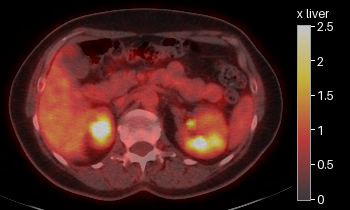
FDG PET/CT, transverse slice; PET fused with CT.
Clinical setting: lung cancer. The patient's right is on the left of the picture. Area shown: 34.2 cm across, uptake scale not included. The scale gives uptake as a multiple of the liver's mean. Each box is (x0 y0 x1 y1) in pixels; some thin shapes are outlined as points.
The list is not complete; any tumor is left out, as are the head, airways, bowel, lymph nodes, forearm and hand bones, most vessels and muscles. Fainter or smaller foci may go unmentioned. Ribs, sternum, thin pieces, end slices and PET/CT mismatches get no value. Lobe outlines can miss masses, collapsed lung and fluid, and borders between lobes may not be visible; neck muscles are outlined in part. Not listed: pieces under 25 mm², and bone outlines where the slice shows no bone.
Abdominal level.
Gallbladder (60 44 87 77): mean uptake 0.5 times the liver's. Left kidney (176 106 226 158): mean uptake 1.4 times the liver's. The right kidney is at (86 106 114 148), above 2.5 times the liver's mean, the top of the scale. Liver, (39 53 90 159), here 1.1 times the whole liver's mean. The pancreas is at (101 71 135 95), mean uptake 0.7 times the liver's. Spleen, (228 96 253 149), mean uptake 0.8 times the liver's. Aorta (141 88 158 108): mean uptake 0.8 times the liver's. The inferior vena cava is at (114 96 125 105). Left deep back muscles (149 159 205 186): mean uptake 0.3 times the liver's. Right deep back muscles (81 164 138 186): mean uptake 0.4 times the liver's. Right psoas: (115 139 120 149). The vertebrae (parts of two levels) are at (125 110 156 119) and (120 126 159 147) and outline 154,149 164,153 162,161 148,159 144,163 143,170 136,160 127,161 124,164 121,159 117,158 128,152 142,158. Right ribs: (37 78 44 91) and (33 114 37 129) and (54 152 65 163) and (92 163 101 167). The left ribs are at (251 80 256 92) and (251 115 256 129) and (220 154 232 164) and (184 160 195 163).
Increased uptake in or close to the left kidney lies at (191 137 208 149) and (211 139 217 143); brightest of these: peak above 2.5 times the liver's mean, the top of the scale. Increased uptake in or close to the right kidney lies at (92 120 109 138); peak above 2.5 times the liver's mean, the top of the scale.